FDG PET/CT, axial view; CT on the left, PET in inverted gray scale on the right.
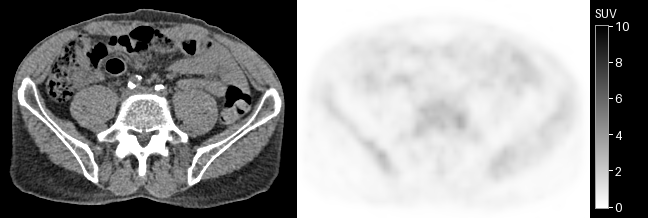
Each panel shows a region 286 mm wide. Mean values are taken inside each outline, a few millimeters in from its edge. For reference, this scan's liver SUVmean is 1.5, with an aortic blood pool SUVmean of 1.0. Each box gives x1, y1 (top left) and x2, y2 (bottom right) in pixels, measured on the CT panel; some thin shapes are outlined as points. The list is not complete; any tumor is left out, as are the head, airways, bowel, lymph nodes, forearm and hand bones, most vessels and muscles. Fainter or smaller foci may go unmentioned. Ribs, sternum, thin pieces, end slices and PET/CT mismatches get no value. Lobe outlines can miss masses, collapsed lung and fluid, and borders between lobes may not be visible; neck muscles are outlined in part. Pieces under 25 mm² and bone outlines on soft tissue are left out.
Pelvic level.
On this slice:
Left common iliac artery: x1=155 y1=84 x2=167 y2=95
Right common iliac artery: x1=128 y1=75 x2=141 y2=87
Left common iliac vein: x1=135 y1=85 x2=153 y2=94
Right common iliac vein: x1=122 y1=88 x2=131 y2=100
Left deep back muscles: x1=148 y1=159 x2=184 y2=195; SUVmean about 0.6
Right deep back muscles: x1=102 y1=156 x2=137 y2=192; SUVmean about 0.5
Left gluteus medius: outline 269,121 273,122 273,132 258,154 233,172 221,177 206,177 206,170 215,159; SUVmean about 1.1
Right gluteus medius: outline 23,110 33,115 70,151 79,167 77,170 58,163 35,143 21,115; SUVmean about 0.5
Left psoas: x1=174 y1=90 x2=214 y2=132; SUVmean about 0.7
Left iliacus: x1=206 y1=119 x2=247 y2=143
Right psoas: x1=71 y1=87 x2=116 y2=127; SUVmean about 0.6
Right iliacus: x1=48 y1=110 x2=79 y2=137
Left ilium: outline 271,87 278,91 281,99 278,114 248,130 226,147 202,171 199,180 189,184 188,170 198,148 224,141 239,130 255,114 266,90; SUVmean about 1.6
Right ilium: outline 26,76 33,81 37,100 45,114 69,136 87,145 97,167 96,183 86,177 80,162 54,131 18,100 18,88; SUVmean about 1.6
Vertebra: x1=98 y1=95 x2=187 y2=175; SUVmean about 2.1